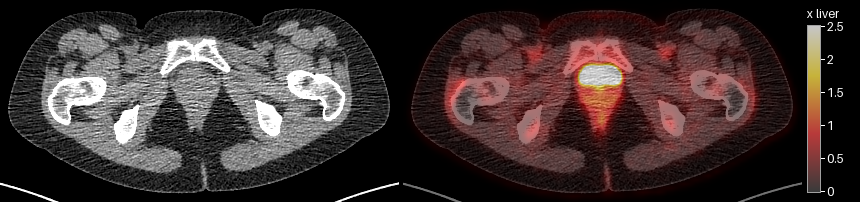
18F-FDG PET/CT, axial slice; CT on the left, PET fused with CT on the right.
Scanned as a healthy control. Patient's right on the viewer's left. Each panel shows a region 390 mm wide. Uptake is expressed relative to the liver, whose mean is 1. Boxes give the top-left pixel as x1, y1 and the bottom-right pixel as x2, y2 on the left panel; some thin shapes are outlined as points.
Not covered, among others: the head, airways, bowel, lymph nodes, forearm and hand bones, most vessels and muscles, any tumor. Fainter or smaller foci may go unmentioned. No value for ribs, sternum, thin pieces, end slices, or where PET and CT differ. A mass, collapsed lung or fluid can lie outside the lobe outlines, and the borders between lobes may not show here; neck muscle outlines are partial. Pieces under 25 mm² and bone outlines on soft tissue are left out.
The slice passes through the pelvis.
Urinary bladder: x1=182 y1=65 x2=201 y2=74. Left gluteus maximus x1=224 y1=119 x2=328 y2=170: mean uptake 0.2 times the liver's. The right gluteus maximus is at outline 73,122 100,128 122,147 171,151 178,157 178,164 174,169 150,170 119,163 88,149 65,133 62,127, mean uptake 0.2 times the liver's. The left iliopsoas is at x1=276 y1=43 x2=309 y2=64, mean uptake 0.2 times the liver's. Right iliopsoas, x1=90 y1=51 x2=118 y2=72, mean uptake 0.3 times the liver's. The left ischium is at x1=255 y1=100 x2=281 y2=136, mean uptake 0.5 times the liver's. The left pubic bone is at x1=195 y1=39 x2=229 y2=72, mean uptake 0.8 times the liver's. The right pubic bone is at x1=159 y1=40 x2=194 y2=75, mean uptake 0.7 times the liver's. Right ischium, x1=115 y1=105 x2=138 y2=143, mean uptake 0.4 times the liver's. Left femur x1=286 y1=69 x2=344 y2=120: mean uptake 0.3 times the liver's. Right femur, x1=48 y1=76 x2=106 y2=124, mean uptake 0.3 times the liver's.
On PET there is increased uptake at x1=176 y1=65 x2=218 y2=86, in or next to the urinary bladder (peak over 2.5 x liver, where the scale ends). The bladder's area of uptake on PET is larger than its outline on the CT.